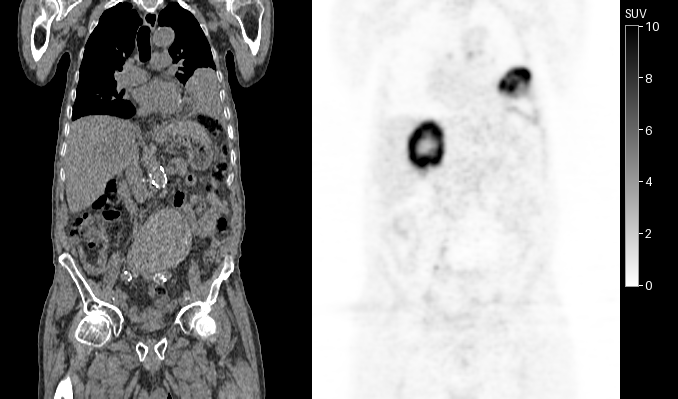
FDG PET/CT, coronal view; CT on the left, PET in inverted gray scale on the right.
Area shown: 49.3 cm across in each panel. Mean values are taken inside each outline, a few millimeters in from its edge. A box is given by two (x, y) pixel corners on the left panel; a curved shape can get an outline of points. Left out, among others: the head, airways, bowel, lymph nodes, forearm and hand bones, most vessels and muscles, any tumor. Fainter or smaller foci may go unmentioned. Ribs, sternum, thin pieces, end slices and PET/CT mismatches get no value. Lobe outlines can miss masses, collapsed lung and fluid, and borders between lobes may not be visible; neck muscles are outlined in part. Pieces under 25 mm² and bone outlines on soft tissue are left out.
The plane lies in the middle of the trunk.
Urinary bladder (141, 315)-(165, 331): peak SUV 1.5 in this picture. Liver, (65, 116)-(125, 213) and (165, 122)-(193, 134) and outline (121, 120) (128, 122) (131, 129) (137, 129) (139, 131) (140, 139) (134, 139) (136, 142) (137, 154) (133, 154) (132, 156) (131, 129), SUVmean about 1.1. Right lower lobe at outline (128, 103) (132, 105) (135, 111) (130, 117) (118, 117) (108, 113) (89, 113) (72, 119) (73, 112) (96, 111) (97, 109) (120, 111). Right middle lobe (72, 81)-(128, 111): SUVmean about 0.3, well below the liver. Left upper lobe, (158, 2)-(214, 81), SUVmean about 0.2, well below the liver. Right upper lobe (79, 2)-(140, 83): SUVmean about 0.2, well below the liver. The pancreas is at (173, 157)-(186, 175), SUVmean about 1.4, above the liver. Stomach (156, 124)-(212, 169): SUVmean about 0.9, below the liver. Myocardium: (178, 97)-(189, 115). Left atrium, (135, 81)-(178, 111), SUVmean about 0.9, below the liver. Aorta (145, 155)-(166, 186) and (154, 28)-(173, 44): SUVmean about 1.1, similar to the liver. Left iliac artery at (146, 272)-(167, 280). Left external iliac artery: (182, 290)-(188, 297). Right iliac artery: (121, 272)-(130, 280). The right external iliac artery is at (112, 290)-(116, 299). The left external iliac or femoral vein is at (179, 296)-(186, 304). Right external iliac vein: (113, 296)-(119, 304). The right iliac vein is at (129, 264)-(136, 269). The inferior vena cava is at (124, 155)-(146, 201) and (138, 111)-(144, 115) and (130, 126)-(135, 128), SUVmean about 0.9, below the liver. The portal and splenic vein is at (170, 159)-(173, 164). Pulmonary artery, (121, 69)-(146, 85) and (156, 54)-(169, 66), SUVmean about 1.1, similar to the liver. Right gluteus medius at (55, 287)-(61, 302). The right gluteus minimus is at (62, 268)-(75, 317), SUVmean about 0.6. Left iliopsoas (188, 264)-(221, 301) and (217, 326)-(228, 355): SUVmean about 0.5. The right iliopsoas is at outline (113, 253) (119, 253) (120, 261) (115, 280) (109, 290) (109, 301) (106, 302) (98, 299) (84, 280) (81, 272) (95, 283) (100, 283) (107, 262) and (74, 350)-(85, 366), SUVmean about 0.4. Left hip bone around the acetabulum outline (226, 255) (230, 255) (233, 260) (233, 269) (226, 278) (220, 281) (216, 299) (210, 305) (209, 310) (198, 320) (195, 327) (186, 332) (182, 331) (175, 323) (179, 311) (188, 303) (205, 301) (213, 281) (220, 274): SUVmean about 0.8. The left pubic bone is at (154, 337)-(166, 359), SUVmean about 1.0. Right ilium and acetabulum outline (62, 253) (70, 255) (73, 265) (94, 294) (94, 297) (101, 302) (111, 303) (120, 311) (123, 321) (122, 329) (117, 336) (114, 334) (111, 323) (107, 325) (103, 319) (88, 317) (84, 312) (81, 292) (73, 277) (59, 261): SUVmean about 0.8. Right pubic bone, (136, 343)-(147, 361), SUVmean about 0.8. Left femur, (195, 315)-(215, 338), SUVmean about 0.4. The right femur is at (75, 315)-(109, 346) and (54, 377)-(72, 398), SUVmean about 0.4. The left humerus is at (230, 0)-(262, 55), SUVmean about 0.3. Right humerus (30, 0)-(58, 61): SUVmean about 0.3. The left scapula is at (218, 0)-(230, 10). Right scapula, (56, 0)-(81, 20), SUVmean about 0.6. Vertebra (140, 0)-(158, 10): SUVmean about 1.3. Right ribs: (105, 0)-(121, 8) and (134, 0)-(139, 3) and (90, 21)-(96, 33) and (80, 49)-(83, 57) and (75, 71)-(78, 81) and (71, 90)-(75, 100) and (67, 107)-(71, 117) and (65, 124)-(68, 134) and (61, 142)-(65, 154) and (60, 169)-(64, 181). The left ribs are at (179, 0)-(193, 12) and (201, 24)-(206, 35) and (211, 49)-(214, 57) and (217, 71)-(220, 81) and (220, 90)-(223, 100) and (224, 109)-(228, 119) and (227, 126)-(231, 138) and (232, 150)-(234, 164) and (227, 174)-(233, 183).
Increased uptake in the chest, left of the midline, next to the left upper lobe covers (184, 66)-(219, 98) (peak over SUV 10, where the scale ends).
There is also increased uptake at (95, 120)-(131, 169) (peak over SUV 10, where the scale ends).